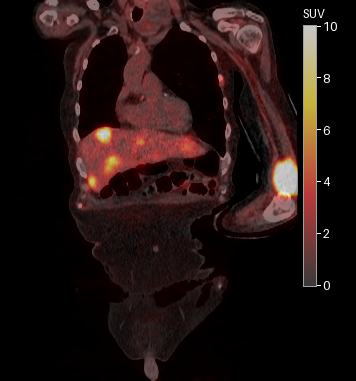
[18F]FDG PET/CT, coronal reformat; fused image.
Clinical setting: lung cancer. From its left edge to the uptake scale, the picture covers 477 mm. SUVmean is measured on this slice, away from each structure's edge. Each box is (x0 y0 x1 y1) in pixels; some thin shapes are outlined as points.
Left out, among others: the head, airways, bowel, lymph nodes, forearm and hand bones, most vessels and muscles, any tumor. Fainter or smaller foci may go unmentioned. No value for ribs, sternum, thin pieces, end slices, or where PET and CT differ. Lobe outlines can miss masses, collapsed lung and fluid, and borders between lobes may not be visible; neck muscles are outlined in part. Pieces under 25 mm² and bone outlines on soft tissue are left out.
The plane lies in the front part of the trunk.
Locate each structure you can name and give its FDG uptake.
Structures:
Gallbladder: (102 171 114 183)
Liver: (82 126 203 190); mean SUV 2.4 away from the foci
Lower lobe of the left lung: (207 139 223 155)
Middle lobe of the right lung: (79 92 118 136); mean SUV 0.3
Upper lobe of the left lung: (152 26 224 140); mean SUV 0.3
Upper lobe of the right lung: (80 36 126 100); mean SUV 0.3
Left lobe of the thyroid: (138 9 145 27)
Right lobe of the thyroid: (133 23 137 27) and (128 8 130 20)
Heart muscle: (155 96 192 132); mean SUV 1.0
Right atrium: (115 86 132 119); mean SUV 1.3
Left ventricle: (166 101 187 129); mean SUV 1.3
Right ventricle: (129 88 166 130); mean SUV 1.5
Aorta: (124 51 150 93); mean SUV 1.4
Pulmonary artery: (143 71 160 91); mean SUV 1.5
Left clavicle: (213 8 243 20); mean SUV 1.0
Right clavicle: (87 0 98 10); mean SUV 0.8
Left humerus: (236 23 261 53) and outline 276,143 279,143 281,150 285,190 290,195 290,202 287,204 280,204 276,196 278,191 283,190 280,158; mean SUV 0.9
Right humerus: (40 8 56 25); mean SUV 0.7
Left scapula: (218 19 239 37) and (246 11 262 22); mean SUV 1.3
Right scapula: (67 13 76 25) and (47 0 56 7)
Right ribs: (107 26 117 35) and (92 39 98 46) and (83 60 86 68) and (78 81 81 89) and (76 103 79 113) and (73 128 79 140) and (77 158 85 175)
Left ribs: (180 23 189 31) and (199 36 204 42) and (211 53 215 61) and (218 75 221 82) and (223 98 226 108) and (225 124 229 138) and (221 152 229 166)
Increased uptake in the left arm or shoulder covers (272 158 297 196) (peak above the display maximum of SUV 10). There is a focus of increased uptake in the liver (peak above the display maximum of SUV 10), at (94 126 111 144). There is a focus of increased uptake in the liver (SUV up to 8.3 here), at (87 175 96 187). A focus of increased uptake lies in the liver, at (104 156 119 175); SUV up to 8.0 here. A focus of increased uptake lies in the liver, at (137 139 143 144); SUV up to 5.6 here.